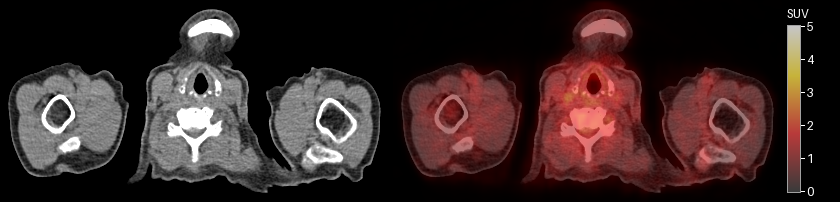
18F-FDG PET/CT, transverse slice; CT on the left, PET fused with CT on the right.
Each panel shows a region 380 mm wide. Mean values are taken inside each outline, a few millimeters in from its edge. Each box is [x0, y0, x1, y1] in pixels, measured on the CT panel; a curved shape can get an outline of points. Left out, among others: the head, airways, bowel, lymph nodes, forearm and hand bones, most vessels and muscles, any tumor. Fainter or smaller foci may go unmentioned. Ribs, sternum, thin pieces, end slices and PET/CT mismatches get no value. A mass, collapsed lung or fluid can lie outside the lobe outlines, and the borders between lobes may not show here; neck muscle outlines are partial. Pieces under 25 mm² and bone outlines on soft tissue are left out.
Level of the middle cervical spine.
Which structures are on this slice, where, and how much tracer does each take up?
Anatomy and uptake:
Left deep back muscles (part): [203, 139, 222, 160]; SUVmean about 1.3
Right deep back muscles (part): [166, 143, 183, 159]
Left clavicle: [305, 153, 308, 162]
Left humerus: [316, 98, 356, 143]; SUVmean about 0.5
Right humerus: [41, 94, 74, 134]; SUVmean about 1.0
Left scapula: [307, 142, 342, 162]; SUVmean about 0.8
Right scapula: [58, 138, 79, 152]
Cervical vertebrae (parts of two levels): [180, 109, 203, 118] and outline 204,109 211,110 208,125 220,121 220,131 203,139 197,146 197,159 192,160 191,144 182,134 167,134 167,126 174,124 189,138 199,138 207,127 191,125 183,128 177,113 187,119 197,119